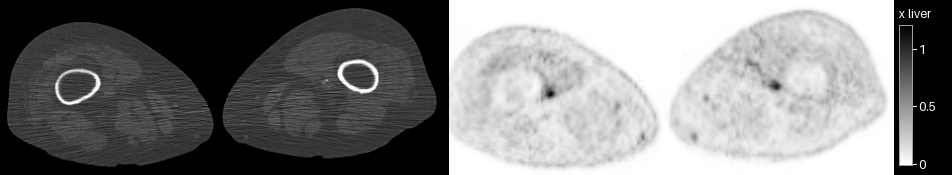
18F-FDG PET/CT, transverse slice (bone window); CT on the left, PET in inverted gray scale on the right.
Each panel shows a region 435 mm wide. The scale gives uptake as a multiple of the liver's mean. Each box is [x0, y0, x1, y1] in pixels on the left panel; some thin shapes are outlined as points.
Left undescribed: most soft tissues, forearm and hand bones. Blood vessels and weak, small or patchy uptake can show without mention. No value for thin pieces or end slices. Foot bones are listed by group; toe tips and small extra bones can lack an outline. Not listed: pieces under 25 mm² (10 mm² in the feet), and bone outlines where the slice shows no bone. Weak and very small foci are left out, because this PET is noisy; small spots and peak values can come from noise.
Thighs.
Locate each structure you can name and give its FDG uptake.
[{"structure": "left femur", "location": "[337, 59, 378, 94]", "uptake": "mean uptake 0.1 times the liver's"}, {"structure": "right femur", "location": "[54, 68, 100, 105]", "uptake": "mean uptake 0.1 times the liver's"}]